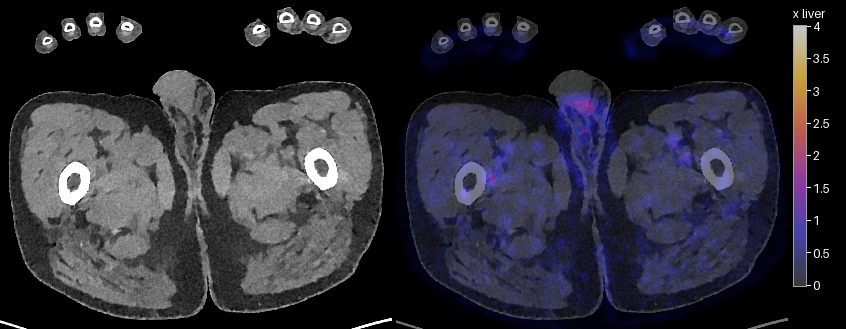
PET/CT with FDG, axial view; left: CT; right: fused PET/CT.
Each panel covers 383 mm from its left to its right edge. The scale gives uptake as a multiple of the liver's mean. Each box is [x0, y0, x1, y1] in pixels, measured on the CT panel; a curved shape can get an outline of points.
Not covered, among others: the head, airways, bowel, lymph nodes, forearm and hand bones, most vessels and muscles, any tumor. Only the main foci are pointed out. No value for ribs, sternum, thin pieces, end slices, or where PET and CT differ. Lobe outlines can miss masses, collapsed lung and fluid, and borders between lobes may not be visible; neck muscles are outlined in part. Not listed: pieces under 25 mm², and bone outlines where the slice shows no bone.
Level of the upper thighs, below the pelvic bones.
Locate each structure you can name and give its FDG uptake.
On this slice:
- Left gluteus maximus: [250, 209, 347, 290]; mean uptake 0.3 times the liver's
- Right gluteus maximus: [54, 231, 169, 304]; mean uptake 0.2 times the liver's
- Left femur: [304, 147, 337, 189]; mean uptake 0.3 times the liver's
- Right femur: [59, 161, 90, 204]; mean uptake 0.3 times the liver's